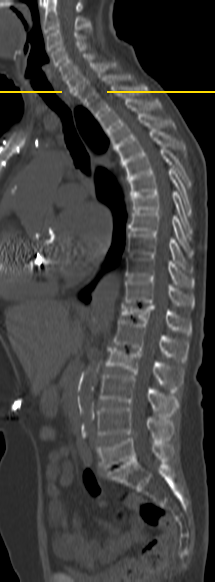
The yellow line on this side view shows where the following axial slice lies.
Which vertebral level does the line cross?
The line runs through the body of C7.
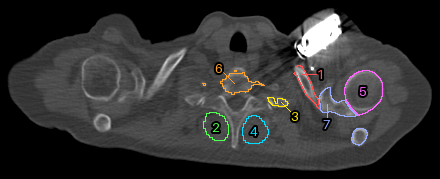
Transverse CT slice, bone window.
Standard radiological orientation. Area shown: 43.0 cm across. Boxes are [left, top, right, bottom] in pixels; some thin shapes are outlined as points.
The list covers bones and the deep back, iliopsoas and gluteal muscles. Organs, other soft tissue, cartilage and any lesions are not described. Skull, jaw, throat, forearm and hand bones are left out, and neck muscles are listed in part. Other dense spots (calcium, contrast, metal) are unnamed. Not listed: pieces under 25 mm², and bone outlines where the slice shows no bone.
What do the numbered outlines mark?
1: left clavicle
2: right deep back muscles
3: left rib
4: left deep back muscles
5: left humerus
6: C7 vertebra
7: left scapula
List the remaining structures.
Part of C6: [232, 67, 244, 71]
Part of T1: outline 223,93 227,93 225,102 234,112 245,106 248,100 245,95 261,99 271,107 270,111 257,109 245,116 237,129 236,146 232,146 231,123 225,113 202,106 203,99
Right clavicle: outline 183,48 184,53 163,83 148,98 143,99 167,58
Right humerus: [81, 55, 120, 101]
Right scapula: [112, 73, 146, 103] and [93, 113, 110, 131]
Right rib: [185, 93, 205, 105]